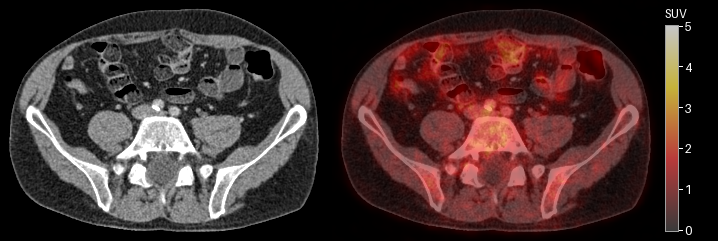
FDG PET/CT, axial view; left: CT; right: fused PET/CT.
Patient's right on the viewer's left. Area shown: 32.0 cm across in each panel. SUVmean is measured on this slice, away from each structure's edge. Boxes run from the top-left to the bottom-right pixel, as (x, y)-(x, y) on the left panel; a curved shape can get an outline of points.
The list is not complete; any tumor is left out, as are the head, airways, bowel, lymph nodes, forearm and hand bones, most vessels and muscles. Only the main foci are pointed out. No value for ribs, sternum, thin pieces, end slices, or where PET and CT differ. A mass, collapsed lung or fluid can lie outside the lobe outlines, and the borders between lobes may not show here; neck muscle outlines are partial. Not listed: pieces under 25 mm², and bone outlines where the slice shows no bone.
Pelvis.
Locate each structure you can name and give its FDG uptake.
Left common iliac artery: (170, 106)-(181, 116). The right common iliac artery is at (151, 100)-(164, 110). Left common iliac vein at (153, 111)-(166, 116). The right common iliac vein is at (133, 104)-(149, 119). Left deep back muscles (170, 189)-(206, 220): SUVmean about 0.8. Right deep back muscles, (116, 183)-(156, 219), SUVmean about 0.9. Left gluteus medius, outline (294, 132) (300, 132) (300, 139) (289, 159) (246, 196) (231, 200) (234, 183), SUVmean about 0.8. Right gluteus medius outline (31, 129) (46, 138) (87, 178) (92, 189) (90, 194) (63, 179) (50, 167) (34, 143): SUVmean about 0.8. Left psoas, (193, 115)-(238, 151), SUVmean about 1.0. Left iliacus outline (281, 117) (283, 120) (280, 127) (258, 153) (239, 162) (225, 163) (228, 155) (237, 149) (260, 141): SUVmean about 0.7. Right psoas, (90, 112)-(130, 150), SUVmean about 1.0. Right iliacus: (57, 134)-(95, 160). Left ilium outline (294, 104) (303, 106) (306, 112) (304, 122) (236, 175) (227, 191) (223, 213) (210, 217) (208, 205) (219, 169) (239, 166) (260, 154) (279, 133): SUVmean about 1.3. Right ilium outline (30, 104) (38, 109) (63, 148) (79, 160) (106, 171) (107, 187) (112, 197) (109, 210) (105, 211) (97, 204) (96, 192) (87, 175) (27, 119): SUVmean about 1.4. Sacrum: (199, 164)-(212, 177) and (113, 164)-(124, 174) and (131, 166)-(141, 173) and (184, 168)-(192, 173). Vertebra, (119, 117)-(193, 159) and (134, 174)-(147, 187) and (177, 175)-(187, 185), SUVmean about 2.0.